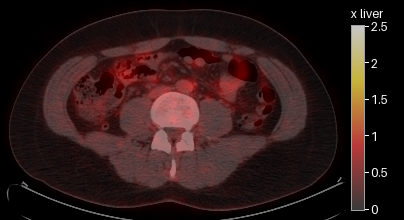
FDG PET/CT, transverse slice; fused image.
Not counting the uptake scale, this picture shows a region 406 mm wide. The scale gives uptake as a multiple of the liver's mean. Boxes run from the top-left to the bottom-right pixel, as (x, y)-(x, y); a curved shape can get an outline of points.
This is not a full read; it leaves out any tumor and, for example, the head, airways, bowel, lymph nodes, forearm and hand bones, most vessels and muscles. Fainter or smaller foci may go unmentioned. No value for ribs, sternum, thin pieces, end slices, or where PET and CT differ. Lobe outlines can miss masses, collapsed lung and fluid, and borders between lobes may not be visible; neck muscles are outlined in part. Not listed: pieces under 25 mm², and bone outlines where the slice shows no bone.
Abdominal level.
On this slice:
Aorta: (177, 80)-(192, 91)
Left deep back muscles: (179, 146)-(235, 187); mean uptake 0.2 times the liver's
Right deep back muscles: (113, 147)-(167, 185); mean uptake 0.2 times the liver's
Left psoas: (200, 100)-(229, 135); mean uptake 0.2 times the liver's
Right psoas: (120, 98)-(149, 135); mean uptake 0.3 times the liver's
Vertebrae (parts of two levels): (151, 92)-(198, 150) and (151, 130)-(165, 148) and (158, 139)-(170, 152) and (176, 140)-(188, 150) and (171, 161)-(174, 175)